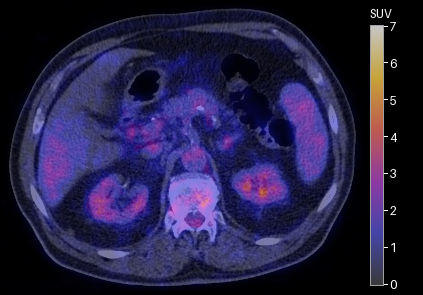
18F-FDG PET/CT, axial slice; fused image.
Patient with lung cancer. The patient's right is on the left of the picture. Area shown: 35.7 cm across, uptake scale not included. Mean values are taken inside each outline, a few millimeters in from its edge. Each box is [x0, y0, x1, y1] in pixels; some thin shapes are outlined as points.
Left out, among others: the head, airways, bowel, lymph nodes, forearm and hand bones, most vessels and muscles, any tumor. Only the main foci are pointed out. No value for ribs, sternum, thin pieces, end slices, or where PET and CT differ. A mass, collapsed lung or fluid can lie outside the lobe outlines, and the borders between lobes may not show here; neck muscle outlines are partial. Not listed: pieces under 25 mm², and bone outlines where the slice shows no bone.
The slice passes through the abdomen.
On this slice:
- Left adrenal gland: [216, 135, 237, 149]
- Gallbladder: outline 78,109 83,109 102,129 108,132 99,134 94,129 82,125 76,114
- Left kidney: [232, 162, 286, 203]; SUVmean 2.6
- Right kidney: [89, 173, 148, 223]; SUVmean 2.5
- Liver: outline 121,47 146,50 151,54 130,57 103,84 108,99 106,111 93,111 82,106 75,112 82,126 97,132 104,141 118,144 120,154 108,165 82,174 57,205 47,205 38,185 39,147 45,122 65,89 90,64 104,53; SUVmean 1.4
- Pancreas: [162, 89, 220, 118]; SUVmean 1.6
- Spleen: [281, 82, 328, 181]; SUVmean 2.0
- Stomach: [122, 67, 166, 111]; SUVmean 0.4
- Aorta: [181, 147, 206, 171]; SUVmean 2.0
- Inferior vena cava: [141, 142, 161, 158]
- Portal and splenic vein: [142, 122, 161, 134]
- Left deep back muscles: [201, 232, 268, 266]; SUVmean 0.8
- Right deep back muscles: [122, 236, 189, 272]; SUVmean 0.6
- Vertebra: [169, 179, 218, 240]; SUVmean 2.4
- Right ribs: [33, 118, 43, 131] and [30, 184, 46, 214] and [165, 214, 172, 227] and [98, 250, 125, 257]
- Left ribs: [315, 73, 322, 81] and [329, 104, 335, 131] and [319, 184, 335, 209] and [216, 212, 223, 222] and [256, 238, 280, 243]
On PET there is increased uptake at [260, 190, 265, 195], in or next to the left kidney (peak SUV 4.8 in this picture).